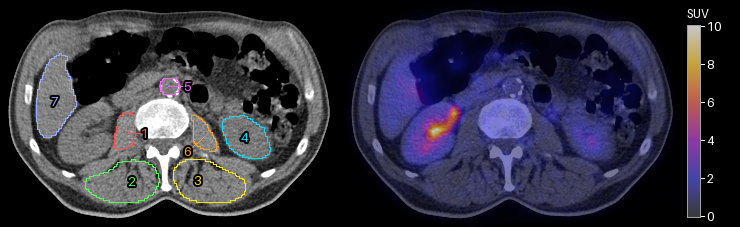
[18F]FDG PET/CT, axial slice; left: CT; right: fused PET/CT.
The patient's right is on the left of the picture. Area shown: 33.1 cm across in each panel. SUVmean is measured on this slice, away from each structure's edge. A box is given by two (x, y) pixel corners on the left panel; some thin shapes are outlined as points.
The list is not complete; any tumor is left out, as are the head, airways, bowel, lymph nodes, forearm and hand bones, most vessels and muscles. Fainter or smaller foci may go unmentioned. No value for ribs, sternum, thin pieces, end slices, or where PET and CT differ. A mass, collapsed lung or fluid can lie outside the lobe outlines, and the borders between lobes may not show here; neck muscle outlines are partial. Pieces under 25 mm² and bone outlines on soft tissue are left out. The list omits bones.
The slice passes through the abdomen.
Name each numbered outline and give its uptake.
1: right psoas, SUVmean 0.8
2: right deep back muscles, SUVmean 0.7
3: left deep back muscles, SUVmean 0.7
4: left kidney, SUVmean 1.9, similar to the liver
5: aorta, SUVmean 1.4, below the liver
6: left psoas, SUVmean 0.8
7: liver, SUVmean 1.9
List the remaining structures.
Gallbladder: (71, 46)-(82, 54)
Right kidney: (59, 104)-(110, 163); SUVmean 2.8, above the liver
Increased uptake in or close to the right kidney lies at (80, 106)-(116, 150); peak SUV 9.8 in this picture.